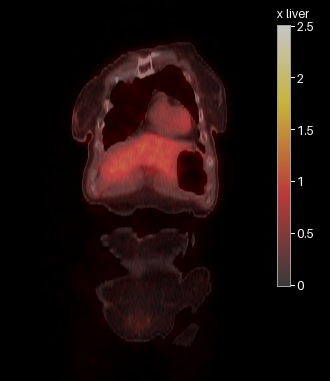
[18F]FDG PET/CT, coronal reformat; fused image.
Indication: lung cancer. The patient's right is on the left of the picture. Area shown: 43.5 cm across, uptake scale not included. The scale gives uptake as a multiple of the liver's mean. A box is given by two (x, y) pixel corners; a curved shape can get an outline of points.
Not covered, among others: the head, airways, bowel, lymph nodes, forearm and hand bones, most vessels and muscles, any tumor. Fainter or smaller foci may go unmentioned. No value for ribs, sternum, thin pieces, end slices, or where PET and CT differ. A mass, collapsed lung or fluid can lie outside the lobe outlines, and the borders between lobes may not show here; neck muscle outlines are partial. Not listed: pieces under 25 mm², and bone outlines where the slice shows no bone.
The plane lies in the front part of the trunk.
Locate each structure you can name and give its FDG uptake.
Outlined structures:
Liver: (99, 134)-(188, 189); here 0.9 times the whole liver's mean
Right middle lobe: (103, 94)-(148, 146)
Left upper lobe: outline (167, 66) (178, 69) (183, 80) (190, 87) (198, 118) (194, 118) (190, 109) (173, 93) (167, 93) (166, 90) (159, 90) (158, 86) (154, 86) (151, 75) (161, 75); mean uptake 0.2 times the liver's
Right upper lobe: (131, 78)-(152, 93) and (113, 84)-(124, 96)
Myocardium: (173, 109)-(191, 133)
Left ventricle: (178, 116)-(188, 130)
Right ventricle: (150, 97)-(177, 136); mean uptake 0.5 times the liver's
Sternum: (137, 56)-(152, 77)
Left ribs: (195, 94)-(198, 102) and (199, 109)-(202, 121) and (200, 134)-(206, 140)